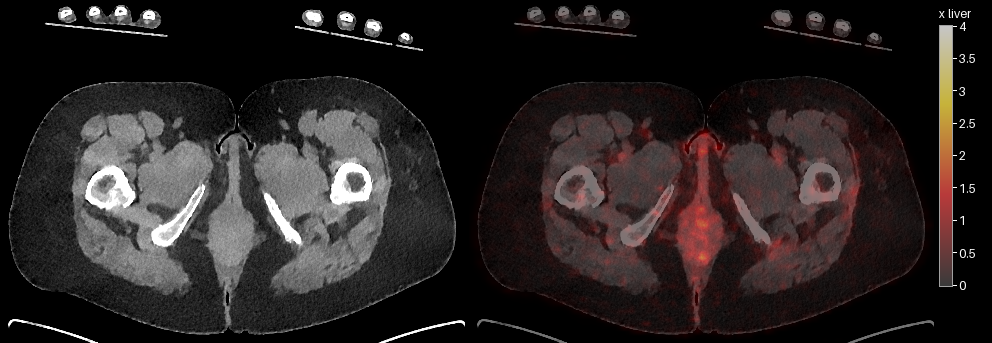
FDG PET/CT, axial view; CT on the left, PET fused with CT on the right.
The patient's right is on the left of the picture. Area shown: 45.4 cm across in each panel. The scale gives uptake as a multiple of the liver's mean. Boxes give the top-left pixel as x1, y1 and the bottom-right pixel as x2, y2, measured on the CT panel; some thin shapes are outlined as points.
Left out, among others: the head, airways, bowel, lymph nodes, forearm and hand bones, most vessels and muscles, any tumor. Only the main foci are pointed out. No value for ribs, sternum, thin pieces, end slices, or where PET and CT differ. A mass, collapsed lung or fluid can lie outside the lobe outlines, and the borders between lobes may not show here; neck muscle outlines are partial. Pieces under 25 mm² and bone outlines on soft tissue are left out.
The slice passes through the pelvis.
Left gluteus maximus x1=275 y1=217 x2=379 y2=293: mean uptake 0.2 times the liver's. Right gluteus maximus x1=77 y1=215 x2=186 y2=290: mean uptake 0.2 times the liver's. Left inferior pubic (ischiopubic) ramus and ischium at outline 265,193 274,200 287,224 300,234 300,244 285,238 265,203. Right inferior pubic (ischiopubic) ramus and ischium, outline 201,185 203,193 177,238 168,246 155,246 152,231 181,213, mean uptake 0.3 times the liver's. Left femur x1=331 y1=161 x2=372 y2=204: mean uptake 0.3 times the liver's. The right femur is at x1=86 y1=165 x2=134 y2=209, mean uptake 0.2 times the liver's.